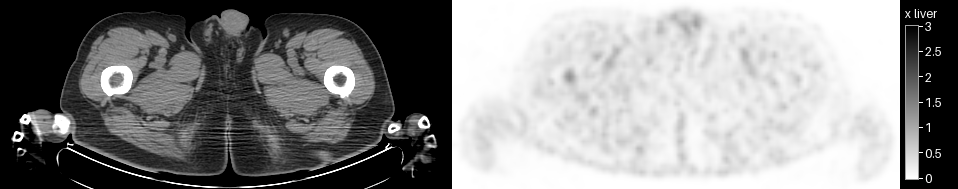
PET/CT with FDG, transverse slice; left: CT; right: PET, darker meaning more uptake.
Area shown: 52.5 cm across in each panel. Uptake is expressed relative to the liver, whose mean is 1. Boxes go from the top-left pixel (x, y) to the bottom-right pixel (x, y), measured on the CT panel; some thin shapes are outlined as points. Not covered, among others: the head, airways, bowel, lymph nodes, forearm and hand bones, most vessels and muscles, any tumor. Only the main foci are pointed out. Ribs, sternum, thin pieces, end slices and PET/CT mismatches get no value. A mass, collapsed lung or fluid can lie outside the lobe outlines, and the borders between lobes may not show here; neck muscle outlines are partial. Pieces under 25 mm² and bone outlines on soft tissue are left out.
Upper thighs.
On this slice:
- Left gluteus maximus: (307, 108) to (348, 142); mean uptake 0.4 times the liver's
- Right gluteus maximus: (105, 109) to (177, 154); mean uptake 0.4 times the liver's
- Left femur: (324, 65) to (354, 97); mean uptake 0.3 times the liver's
- Right femur: (101, 65) to (132, 95); mean uptake 0.6 times the liver's